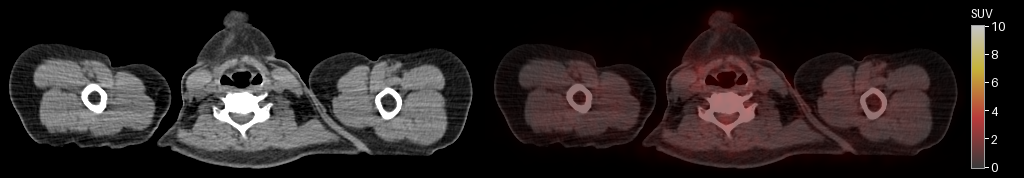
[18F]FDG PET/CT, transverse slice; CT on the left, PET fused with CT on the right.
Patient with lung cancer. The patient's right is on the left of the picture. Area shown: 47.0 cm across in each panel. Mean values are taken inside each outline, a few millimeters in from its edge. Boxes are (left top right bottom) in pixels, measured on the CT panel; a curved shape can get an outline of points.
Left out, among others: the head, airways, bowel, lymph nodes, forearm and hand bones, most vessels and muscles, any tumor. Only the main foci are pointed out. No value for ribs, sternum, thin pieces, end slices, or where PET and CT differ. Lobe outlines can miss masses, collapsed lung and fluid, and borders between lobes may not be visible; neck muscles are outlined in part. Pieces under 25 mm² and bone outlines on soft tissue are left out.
The slice passes through the middle of the neck.
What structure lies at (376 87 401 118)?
Left humerus, SUVmean 1.1.
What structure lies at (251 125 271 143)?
Left deep back muscles (part), SUVmean 0.9.
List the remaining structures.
Right humerus: (81 84 106 112); SUVmean 1.0
Right deep back muscles (part): (218 134 228 140)
Cervical vertebra: (214 93 271 134); SUVmean 1.5